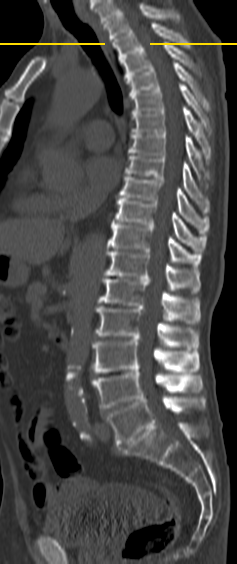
Sagittal CT along the spine; the yellow line, broken over the vertebra, marks the level of the next picture.
The line runs through the body of T2.
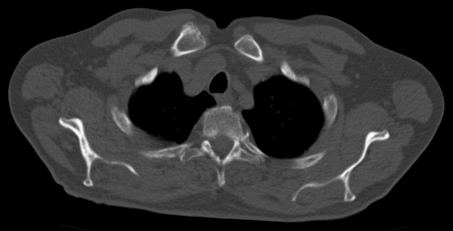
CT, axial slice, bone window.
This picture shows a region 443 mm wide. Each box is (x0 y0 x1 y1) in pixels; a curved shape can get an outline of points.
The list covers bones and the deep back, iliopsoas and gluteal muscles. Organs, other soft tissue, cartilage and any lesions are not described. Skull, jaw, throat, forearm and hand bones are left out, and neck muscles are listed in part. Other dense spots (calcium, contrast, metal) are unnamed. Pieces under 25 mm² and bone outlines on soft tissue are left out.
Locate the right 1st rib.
At (135 68 156 86).
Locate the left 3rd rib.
At (292 152 324 167) and (242 132 263 158).
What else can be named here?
T2 vertebra: (203 105 242 138) and (217 171 224 184)
Left clavicle: (235 35 263 61)
Left deep back muscles: (228 162 261 189)
Right scapula: outline 61,117 79,118 91,147 99,155 109,161 128,163 137,175 122,164 97,159 90,168 92,185 85,185 87,167 78,138 59,123
Right deep back muscles: (177 158 214 184)
Left scapula: outline 383,130 387,131 388,138 372,142 350,173 348,184 354,195 352,200 344,200 344,187 337,180 319,188 303,188 293,199 304,184 329,180 337,175 333,170 337,170 338,175 341,173 360,156 367,133
Left 1st rib: (282 62 308 84)
Right 2nd rib: (112 107 131 134)
Left 2nd rib: (323 95 336 127)
Right 3rd rib: (143 144 191 157)
Part of T3: (222 139 259 164) and (180 141 219 161)
Right clavicle: (171 23 205 56)